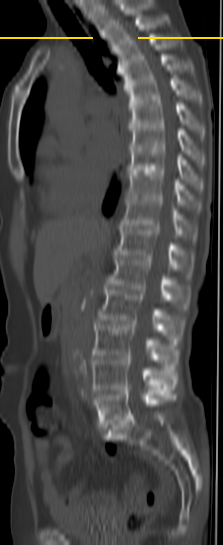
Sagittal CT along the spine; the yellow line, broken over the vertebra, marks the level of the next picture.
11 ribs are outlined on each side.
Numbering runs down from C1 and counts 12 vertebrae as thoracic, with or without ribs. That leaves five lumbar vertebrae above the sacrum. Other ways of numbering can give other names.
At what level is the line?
The slice is at T3.
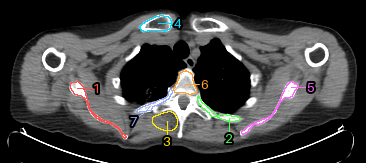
Axial CT, soft-tissue window.
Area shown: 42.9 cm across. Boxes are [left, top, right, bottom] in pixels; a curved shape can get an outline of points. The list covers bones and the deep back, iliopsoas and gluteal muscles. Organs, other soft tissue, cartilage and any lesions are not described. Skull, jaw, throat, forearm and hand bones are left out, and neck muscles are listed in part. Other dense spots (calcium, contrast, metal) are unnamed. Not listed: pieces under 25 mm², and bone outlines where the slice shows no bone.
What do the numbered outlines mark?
1: right scapula
2: left 4th rib
3: right deep back muscles
4: right clavicle
5: left scapula
6: T3 vertebra
7: right 4th rib
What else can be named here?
Part of T4: outline 175,97 180,110 187,108 191,97 209,117 205,119 194,111 189,112 183,120 179,137 180,121 176,112 171,109 154,111 157,106 170,102
Left 1st rib: [226, 46, 240, 60]
Left 2nd rib: [250, 75, 256, 86]
Left 3rd rib: [246, 98, 255, 107]
Right 1st rib: [126, 46, 139, 60]
Right 2nd rib: [113, 79, 119, 87]
Right 3rd rib: [115, 96, 125, 104]
Left clavicle: [194, 18, 227, 31]
Left humerus: [305, 43, 328, 66]
Right humerus: [42, 48, 65, 71]
Left deep back muscles: [186, 114, 207, 133]